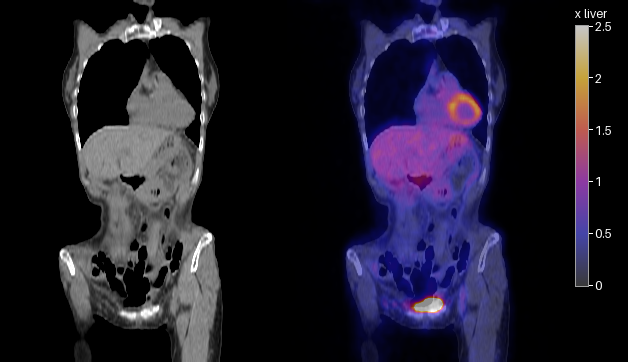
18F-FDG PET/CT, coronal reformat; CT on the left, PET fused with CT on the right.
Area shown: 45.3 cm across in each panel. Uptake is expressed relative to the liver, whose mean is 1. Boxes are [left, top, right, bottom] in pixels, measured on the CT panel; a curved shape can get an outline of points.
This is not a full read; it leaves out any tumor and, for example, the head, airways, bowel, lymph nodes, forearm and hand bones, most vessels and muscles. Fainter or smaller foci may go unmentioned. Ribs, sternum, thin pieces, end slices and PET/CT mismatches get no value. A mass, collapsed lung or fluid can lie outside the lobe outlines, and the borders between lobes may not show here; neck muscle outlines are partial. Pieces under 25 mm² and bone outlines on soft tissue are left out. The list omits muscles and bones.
The plane lies in the front part of the trunk.
On this slice:
- Gallbladder: [99, 178, 104, 183]
- Liver: [83, 125, 172, 180]; mean uptake on this slice 0.9 times the whole liver's mean
- Lower lobe of the left lung: [186, 128, 199, 143]
- Lower lobe of the right lung: [78, 100, 128, 143]; about 0.2 x liver
- Middle lobe of the right lung: [78, 75, 136, 114]; about 0.2 x liver
- Upper lobe of the left lung: [150, 34, 201, 127]; about 0.2 x liver
- Upper lobe of the right lung: [83, 41, 147, 80]; about 0.2 x liver
- Pancreas: [143, 159, 161, 174]
- Stomach with its contents: [148, 137, 189, 196]; about 0.5 x liver
- Heart muscle: [160, 97, 194, 127]
- Right atrium: [125, 84, 145, 121]; about 0.7 x liver
- Left ventricle: [169, 103, 191, 124]; about 1.0 x liver
- Right ventricle: [141, 81, 177, 124]; about 0.8 x liver
- Aorta: [140, 62, 152, 89]
- Left external iliac or femoral artery: [173, 287, 177, 308]
- Left femoral vein: [170, 300, 175, 311]
- Pulmonary artery: [156, 72, 168, 80]
Further areas of uptake in the abdomen or pelvis: [127, 296, 155, 311]; peak above the display maximum of 2.5 x liver.